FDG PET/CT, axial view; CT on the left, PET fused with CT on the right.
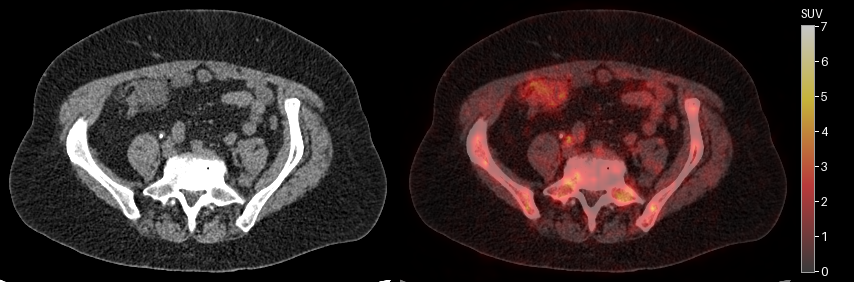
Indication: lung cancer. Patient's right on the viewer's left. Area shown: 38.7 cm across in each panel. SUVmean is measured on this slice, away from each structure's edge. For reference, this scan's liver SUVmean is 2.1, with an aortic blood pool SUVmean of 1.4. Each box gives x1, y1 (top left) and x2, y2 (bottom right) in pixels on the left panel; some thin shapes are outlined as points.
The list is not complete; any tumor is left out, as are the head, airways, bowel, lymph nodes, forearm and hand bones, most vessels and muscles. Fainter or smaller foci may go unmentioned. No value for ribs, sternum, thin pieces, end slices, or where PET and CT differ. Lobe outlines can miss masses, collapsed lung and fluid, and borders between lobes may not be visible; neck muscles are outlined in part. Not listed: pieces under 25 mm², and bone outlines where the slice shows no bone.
Pelvis.
Left common iliac artery at x1=193 y1=140 x2=201 y2=147. Right iliac artery at x1=162 y1=137 x2=174 y2=144. Left common iliac vein at x1=192 y1=146 x2=212 y2=156. Right common iliac vein at x1=162 y1=145 x2=174 y2=158. The left deep back muscles are at x1=198 y1=214 x2=235 y2=242, SUVmean 0.6. The right deep back muscles are at x1=139 y1=208 x2=186 y2=239, SUVmean 0.7. Left gluteus medius, outline 310,119 322,126 328,137 325,173 317,184 283,209 261,218 267,200 309,158 307,122, SUVmean 0.8. Right gluteus medius outline 73,168 80,168 109,191 117,206 110,206 84,187 73,175: SUVmean 0.7. Left psoas, x1=235 y1=139 x2=266 y2=176, SUVmean 0.9. The left iliacus is at outline 284,119 291,126 291,153 277,175 258,189 256,182 266,172 283,141, SUVmean 1.0. The right psoas is at x1=129 y1=136 x2=158 y2=175, SUVmean 1.0. The right iliacus is at x1=101 y1=163 x2=129 y2=184. Left ilium outline 292,97 298,100 297,122 302,137 302,155 261,205 252,226 244,232 236,226 236,219 250,200 279,175 292,153 292,126 284,105 286,99: SUVmean 2.3. Right ilium outline 82,116 88,120 86,144 92,159 110,179 131,190 132,201 140,214 137,218 129,218 113,194 72,161 67,153 70,128: SUVmean 2.2. Sacrum x1=144 y1=157 x2=245 y2=219: SUVmean 2.3.